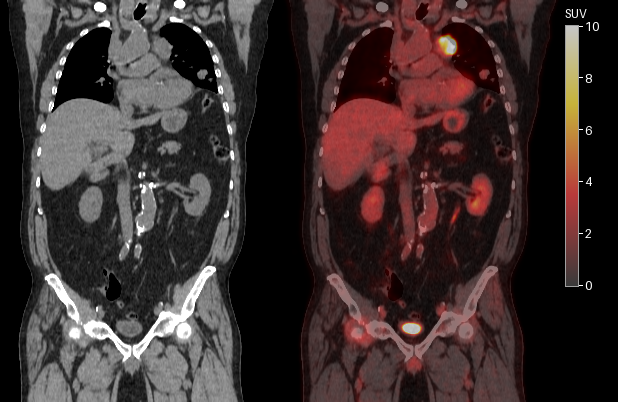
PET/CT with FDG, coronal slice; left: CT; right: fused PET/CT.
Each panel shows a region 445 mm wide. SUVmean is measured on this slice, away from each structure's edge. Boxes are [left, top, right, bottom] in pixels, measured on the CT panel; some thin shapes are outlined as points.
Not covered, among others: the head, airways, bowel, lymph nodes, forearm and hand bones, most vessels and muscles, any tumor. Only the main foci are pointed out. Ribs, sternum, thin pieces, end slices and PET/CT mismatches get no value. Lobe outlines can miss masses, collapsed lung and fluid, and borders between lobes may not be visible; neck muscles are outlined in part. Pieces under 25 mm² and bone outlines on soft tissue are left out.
The plane lies in the middle of the trunk.
[{"structure": "urinary bladder", "location": "[116, 321, 141, 336]", "uptake": "peak over SUV 10, where the scale ends"}, {"structure": "left kidney", "location": "[183, 174, 210, 215]", "uptake": "SUVmean about 3.2, above the liver"}, {"structure": "right kidney", "location": "[79, 186, 101, 222]", "uptake": "SUVmean about 2.9, similar to the liver"}, {"structure": "liver", "location": "[40, 98, 163, 190]", "uptake": "SUVmean about 2.6"}, {"structure": "right lower lobe", "location": "[53, 88, 111, 108]", "uptake": "SUVmean about 0.9, well below the liver"}, {"structure": "right middle lobe", "location": "[57, 70, 111, 92]", "uptake": "SUVmean about 0.9, well below the liver"}, {"structure": "left upper lobe", "location": "[160, 23, 215, 90]", "uptake": "SUVmean about 0.9 away from the focus, well below the liver"}, {"structure": "right upper lobe", "location": "[63, 28, 109, 69]", "uptake": "SUVmean about 0.7, well below the liver"}, {"structure": "pancreas", "location": "[162, 140, 180, 153]", "uptake": "SUVmean about 1.7, below the liver"}, {"structure": "stomach", "location": "[160, 109, 187, 132]", "uptake": "SUVmean about 2.2, below the liver"}, {"structure": "left thyroid lobe", "location": "[144, 0, 155, 22]", "uptake": "SUVmean about 1.4, below the liver"}, {"structure": "right thyroid lobe", "location": "[124, 0, 133, 17]", "uptake": "SUVmean about 1.7, below the liver"}, {"structure": "myocardium", "location": "[154, 72, 190, 110]", "uptake": "SUVmean about 2.5, similar to the liver"}, {"structure": "left atrium", "location": "[120, 77, 159, 106]", "uptake": "SUVmean about 2.2, below the liver"}, {"structure": "right atrium", "location": "[119, 97, 129, 106]"}, {"structure": "left ventricle", "location": "[154, 83, 179, 104]", "uptake": "SUVmean about 2.7, similar to the liver"}, {"structure": "aorta", "location": "[135, 183, 154, 232] and [122, 32, 148, 60]", "uptake": "SUVmean about 2.1, below the liver"}, {"structure": "left common iliac artery", "location": "[134, 242, 140, 257]"}, {"structure": "left iliac artery", "location": "[159, 302, 162, 306]"}, {"structure": "right iliac artery", "location": "[119, 240, 130, 259]"}, {"structure": "right external iliac artery", "location": "[96, 305, 100, 311]"}, {"structure": "left external iliac or femoral vein", "location": "[154, 305, 161, 315]"}, {"structure": "right external iliac or femoral vein", "location": "[98, 311, 103, 318]"}, {"structure": "inferior vena cava", "location": "[117, 181, 131, 238] and [113, 149, 125, 164] and [119, 104, 132, 118]", "uptake": "SUVmean about 1.8, below the liver"}, {"structure": "portal and splenic vein", "location": "[94, 139, 107, 152] and [160, 149, 164, 153]"}, {"structure": "pulmonary artery", "location": "[121, 54, 158, 74]", "uptake": "SUVmean about 2.2, below the liver"}, {"structure": "left gluteus medius", "location": "[212, 290, 219, 311]"}, {"structure": "left gluteus minimus", "location": "[198, 281, 212, 318]", "uptake": "SUVmean about 0.9"}, {"structure": "right gluteus minimus", "location": "[48, 288, 58, 317]", "uptake": "SUVmean about 0.7"}, {"structure": "left iliopsoas", "location": "outline 199,270 198,280 187,293 181,306 176,311 169,310 166,305 171,299 175,286 183,284 and [190, 330, 201, 366]", "uptake": "SUVmean about 0.7"}, {"structure": "right iliopsoas", "location": "[65, 286, 93, 318] and [60, 344, 74, 371]", "uptake": "SUVmean about 0.7"}, {"structure": "left ilium, acetabulum and pubic bone", "location": "outline 208,265 214,267 214,271 206,277 202,284 193,302 191,313 186,317 180,315 176,319 171,333 164,336 159,336 158,334 152,336 140,353 139,359 137,359 132,350 134,344 144,338 159,317 160,312 172,312 176,316 180,315 186,298 198,282 202,270", "uptake": "SUVmean about 1.1"}, {"structure": "right hip bone", "location": "outline 88,321 98,321 106,325 119,341 129,346 128,357 123,359 124,356 110,338 102,338 101,340 91,338 83,326", "uptake": "SUVmean about 1.2"}, {"structure": "right ilium and acetabulum", "location": "outline 48,274 54,274 57,277 66,296 75,307 78,314 78,322 69,317 66,305 57,296 54,288 47,282 45,277", "uptake": "SUVmean about 1.0"}, {"structure": "left clavicle", "location": "[174, 0, 183, 8]"}, {"structure": "right clavicle", "location": "[94, 2, 104, 11]"}, {"structure": "left femur", "location": "[176, 321, 190, 340]"}, {"structure": "right femur", "location": "[69, 327, 79, 338]"}, {"structure": "right ribs", "location": "[98, 19, 109, 27] and [80, 30, 86, 36] and [66, 42, 72, 50] and [60, 58, 64, 64] and [55, 72, 60, 78] and [52, 88, 55, 94] and [49, 102, 53, 111] and [40, 125, 44, 132] and [37, 147, 39, 155] and [36, 177, 39, 187] and [38, 209, 41, 213]"}, {"structure": "left ribs", "location": "[170, 18, 181, 22] and [193, 26, 200, 32] and [206, 40, 211, 46] and [213, 56, 217, 62] and [215, 70, 219, 76] and [218, 86, 222, 94] and [223, 104, 228, 111] and [227, 125, 231, 134] and [230, 151, 233, 159] and [230, 181, 232, 189] and [224, 211, 228, 217]"}]
On PET there is increased uptake at [190, 198, 197, 208] and [197, 186, 199, 189], in or next to the left kidney (highest among them: peak SUV 5.2 in this picture).
A focus of increased uptake lies at the edge of the left upper lobe, at [155, 35, 175, 55]; peak over SUV 10, where the scale ends.